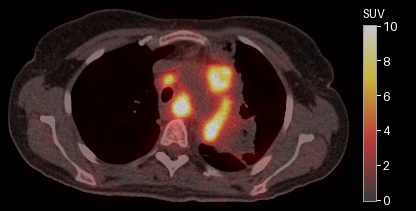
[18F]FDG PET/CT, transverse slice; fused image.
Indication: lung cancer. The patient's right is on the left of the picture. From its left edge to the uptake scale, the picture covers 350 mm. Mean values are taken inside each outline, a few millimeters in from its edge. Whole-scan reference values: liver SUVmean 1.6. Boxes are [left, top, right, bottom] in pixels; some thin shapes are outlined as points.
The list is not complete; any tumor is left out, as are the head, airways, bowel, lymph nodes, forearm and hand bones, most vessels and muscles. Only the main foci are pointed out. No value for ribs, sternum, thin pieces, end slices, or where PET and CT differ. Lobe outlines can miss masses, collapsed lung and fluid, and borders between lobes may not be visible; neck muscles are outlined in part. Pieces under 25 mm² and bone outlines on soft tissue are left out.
Chest.
Anatomy and uptake:
Left lower lobe: [200, 145, 244, 170]
Left upper lobe: [220, 43, 284, 164] and [204, 145, 217, 150]; SUVmean 0.5, well below the liver
Right upper lobe: [71, 46, 169, 162]; SUVmean 0.3, well below the liver
Aorta: [179, 66, 238, 139]; SUVmean 1.4 away from the focus, similar to the liver
Left deep back muscles: [176, 165, 204, 184]; SUVmean 0.6
Right deep back muscles: [137, 162, 167, 181]; SUVmean 0.7
Left scapula: outline 301,134 310,134 313,137 302,143 295,158 266,182 264,191 253,193 252,190 256,185 272,175 293,156
Right scapula: outline 42,116 54,118 55,135 59,144 74,163 93,177 94,183 76,178 75,166 55,143 52,129 41,120
Sternum: [158, 30, 204, 45]
Vertebra: [160, 119, 186, 145] and [156, 154, 187, 175]; SUVmean 2.2
Right ribs: [85, 49, 102, 64] and [65, 93, 70, 113] and [79, 145, 96, 162]
Left ribs: [238, 35, 256, 47] and [284, 96, 292, 130] and [250, 157, 269, 173] and [205, 167, 218, 175]
A focus of increased uptake lies in the chest, near the midline, next to the aorta and the spine, at [168, 90, 192, 121]; peak above SUV 10, the top of the scale. An area of increased uptake lies at the edge of the aorta, covering [202, 61, 237, 142]; peak above SUV 10, the top of the scale. Focal uptake in the chest, near the midline, next to the aorta, at [159, 69, 176, 88]: peak SUV 8.6 in this picture.